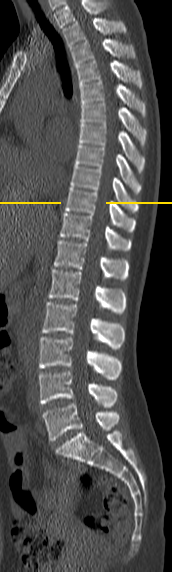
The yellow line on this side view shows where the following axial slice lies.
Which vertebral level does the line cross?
The line crosses the T10 vertebral body.
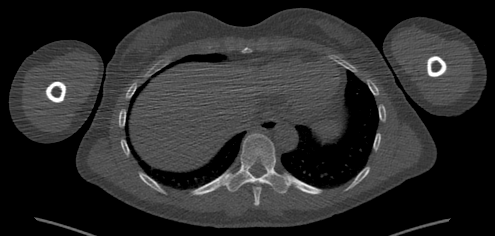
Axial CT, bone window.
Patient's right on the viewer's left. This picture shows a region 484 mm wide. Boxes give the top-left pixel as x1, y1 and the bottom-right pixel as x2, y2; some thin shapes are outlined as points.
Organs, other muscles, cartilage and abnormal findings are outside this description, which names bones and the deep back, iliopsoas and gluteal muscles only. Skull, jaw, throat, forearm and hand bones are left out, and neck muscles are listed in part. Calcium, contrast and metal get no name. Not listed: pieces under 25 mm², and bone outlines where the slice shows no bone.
Labeled structures:
- Part of T9: x1=253 y1=187 x2=260 y2=204
- T10 vertebra: x1=227 y1=133 x2=287 y2=192
- Left 5th rib: x1=328 y1=54 x2=355 y2=70
- Left 6th rib: x1=367 y1=79 x2=378 y2=95
- Left 7th rib: x1=379 y1=104 x2=384 y2=120
- Left 8th rib: x1=373 y1=133 x2=380 y2=149
- Left 9th rib: x1=345 y1=167 x2=369 y2=190
- Left 10th rib: x1=281 y1=173 x2=321 y2=193
- Right 5th rib: x1=145 y1=59 x2=169 y2=75
- Right 6th rib: x1=127 y1=82 x2=137 y2=96
- Right 7th rib: x1=119 y1=110 x2=124 y2=126
- Right 8th rib: x1=121 y1=139 x2=129 y2=155
- Right 9th rib: x1=139 y1=171 x2=164 y2=193
- Right 10th rib: outline 229,170 232,174 224,185 204,193 191,193 191,191 203,187
- Left humerus: x1=426 y1=55 x2=446 y2=77
- Right humerus: x1=45 y1=81 x2=66 y2=102
- Left deep back muscles: x1=261 y1=188 x2=314 y2=212
- Right deep back muscles: x1=202 y1=188 x2=252 y2=210